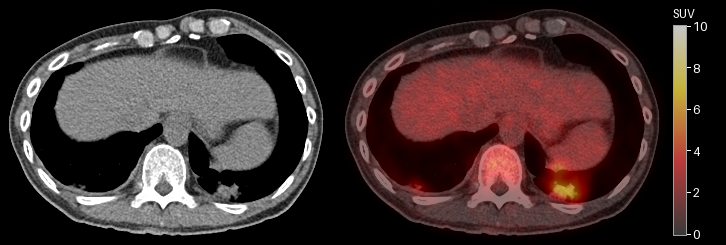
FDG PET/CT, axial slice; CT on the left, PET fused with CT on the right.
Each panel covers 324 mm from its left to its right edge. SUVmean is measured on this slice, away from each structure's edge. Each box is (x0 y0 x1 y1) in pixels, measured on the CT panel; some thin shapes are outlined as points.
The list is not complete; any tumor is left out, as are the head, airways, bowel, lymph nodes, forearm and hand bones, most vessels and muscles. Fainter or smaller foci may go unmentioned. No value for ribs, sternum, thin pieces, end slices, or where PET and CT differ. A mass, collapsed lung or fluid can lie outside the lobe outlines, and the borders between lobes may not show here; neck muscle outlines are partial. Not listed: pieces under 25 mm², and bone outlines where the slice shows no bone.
Level of the lung bases and upper abdomen.
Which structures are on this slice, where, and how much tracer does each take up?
Anatomy and uptake:
Liver: (55 56 262 141); SUVmean 2.4
Left lower lobe: outline 251,37 267,47 265,53 271,59 287,65 307,116 307,130 296,165 273,190 257,198 250,181 242,173 258,170 274,156 282,133 282,113 274,85 256,64 243,61 242,44 and (189 136 207 176) and (199 178 208 188); SUVmean 0.5
Right lower lobe: outline 74,65 77,65 76,69 69,70 60,79 51,105 54,124 68,141 77,145 96,145 117,134 139,134 161,125 161,132 136,155 127,176 105,190 90,190 99,187 72,179 66,184 62,182 46,167 31,140 32,113 41,90 52,74; SUVmean 0.8
Left upper lobe: (218 34 250 60) and (266 48 279 60)
Spleen: (212 122 273 169); SUVmean 2.4
Stomach: (197 119 225 138)
Aorta: (163 122 188 146); SUVmean 1.9
Inferior vena cava: (123 114 150 130); SUVmean 2.0
Left deep back muscles: (166 205 222 224); SUVmean 0.8
Right deep back muscles: (105 201 159 223); SUVmean 0.7
Vertebra: (132 145 194 207); SUVmean 2.8 away from the focus
Right ribs: (49 53 68 69) and (28 77 39 95) and (21 111 28 130) and (23 141 31 161) and (38 168 57 192) and (77 196 111 203)
Left ribs: (275 50 291 64) and (295 76 305 92) and (306 107 314 121) and (303 139 310 160) and (272 176 293 197) and (217 204 247 212)
Focal uptake in the spine, at (152 159 171 169): peak SUV 4.6 in this picture.
There is increased uptake at (212 162 248 200) (peak SUV 6.7 in this picture).